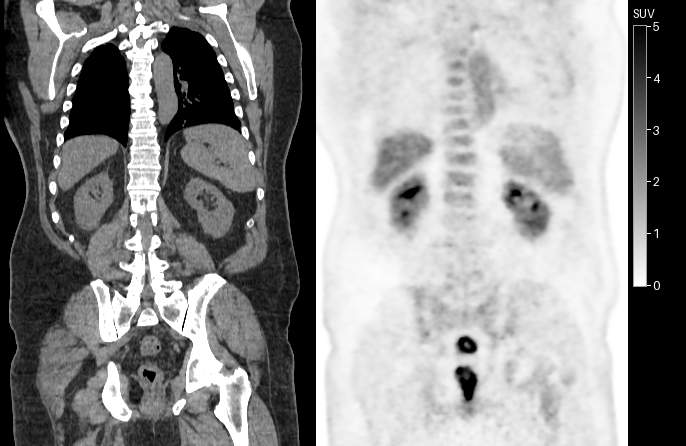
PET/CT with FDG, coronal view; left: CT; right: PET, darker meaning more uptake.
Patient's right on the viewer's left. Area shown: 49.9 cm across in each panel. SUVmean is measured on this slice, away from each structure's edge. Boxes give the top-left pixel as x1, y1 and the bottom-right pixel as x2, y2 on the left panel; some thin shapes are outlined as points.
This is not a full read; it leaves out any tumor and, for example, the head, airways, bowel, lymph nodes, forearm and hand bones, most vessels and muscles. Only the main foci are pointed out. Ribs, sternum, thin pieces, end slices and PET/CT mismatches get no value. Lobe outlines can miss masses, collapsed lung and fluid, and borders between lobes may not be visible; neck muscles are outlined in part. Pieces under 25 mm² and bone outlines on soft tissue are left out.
The plane lies in the back part of the trunk.
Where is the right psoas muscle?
At x1=115 y1=203 x2=126 y2=235.
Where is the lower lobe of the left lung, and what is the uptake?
At x1=161 y1=42 x2=239 y2=141; mean SUV 0.6, well below the liver.
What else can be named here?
Liver: x1=57 y1=135 x2=118 y2=190; mean SUV 2.4
Right paraspinal muscles: x1=115 y1=2 x2=135 y2=29; mean SUV 0.8
Left scapula: outline 219,2 225,3 226,22 231,34 235,41 245,49 251,61 256,91 254,99 249,97 246,75 226,24 220,16 200,11 200,9 216,5; mean SUV 0.8
Left ribs: x1=161 y1=24 x2=167 y2=32 and x1=206 y1=35 x2=217 y2=46 and x1=152 y1=38 x2=156 y2=48 and x1=218 y1=56 x2=226 y2=65 and x1=225 y1=73 x2=232 y2=83 and x1=231 y1=89 x2=238 y2=99 and x1=235 y1=107 x2=242 y2=118 and x1=242 y1=128 x2=247 y2=139 and x1=249 y1=152 x2=254 y2=163 and x1=258 y1=189 x2=262 y2=198 and x1=247 y1=219 x2=252 y2=226
Right gluteus medius: x1=63 y1=287 x2=98 y2=344; mean SUV 0.4
Left gluteus medius: x1=213 y1=285 x2=262 y2=365; mean SUV 0.6
Left paraspinal muscles: x1=143 y1=0 x2=162 y2=22; mean SUV 0.9
Upper lobe of the right lung: x1=79 y1=44 x2=121 y2=79; mean SUV 0.6, well below the liver
Left ischiopubic ramus and ischium: x1=172 y1=399 x2=184 y2=414; mean SUV 0.9
Left kidney: x1=185 y1=177 x2=234 y2=237; mean SUV 2.8, above the liver
Right ribs: outline 113,30 116,32 111,39 82,51 87,42 94,38 103,37 and x1=119 y1=40 x2=129 y2=48 and x1=127 y1=51 x2=130 y2=58 and x1=71 y1=65 x2=79 y2=76 and x1=66 y1=84 x2=74 y2=95 and x1=63 y1=101 x2=70 y2=111 and x1=60 y1=117 x2=67 y2=128 and x1=57 y1=135 x2=62 y2=146 and x1=54 y1=156 x2=58 y2=169 and x1=49 y1=182 x2=54 y2=193 and x1=52 y1=213 x2=57 y2=221 and x1=69 y1=236 x2=72 y2=240
Lower lobe of the right lung: x1=63 y1=58 x2=129 y2=146; mean SUV 0.6, well below the liver
Right pelvic bone: x1=102 y1=362 x2=130 y2=421; mean SUV 1.1
Right scapula: outline 42,0 51,0 56,22 63,33 70,35 71,33 80,33 85,30 81,36 70,36 62,42 53,70 54,93 52,99 49,97 49,80 59,40 48,24 37,13 37,3; mean SUV 0.9
Right gluteus maximus: x1=39 y1=327 x2=80 y2=415; mean SUV 0.5
Left femur: x1=204 y1=366 x2=250 y2=445; mean SUV 1.1
Right kidney: x1=73 y1=171 x2=112 y2=230; mean SUV 3.1, above the liver
Left iliac bone and acetabulum: x1=182 y1=275 x2=224 y2=393; mean SUV 0.9
Left gluteus minimus: outline 212,334 221,349 231,357 234,365 227,365 214,352 211,344; mean SUV 0.6
Vertebrae (parts of 17 levels): x1=135 y1=2 x2=140 y2=11 and x1=136 y1=14 x2=144 y2=23 and x1=129 y1=23 x2=160 y2=37 and x1=118 y1=24 x2=126 y2=32 and x1=130 y1=38 x2=151 y2=58 and x1=130 y1=59 x2=151 y2=74 and x1=130 y1=75 x2=150 y2=88 and x1=129 y1=89 x2=151 y2=102 and x1=133 y1=105 x2=153 y2=116 and x1=132 y1=117 x2=154 y2=132 and x1=130 y1=133 x2=158 y2=149 and x1=128 y1=152 x2=159 y2=167 and x1=127 y1=170 x2=159 y2=188 and x1=129 y1=191 x2=157 y2=211 and x1=130 y1=213 x2=135 y2=225 and x1=151 y1=213 x2=156 y2=225 and x1=124 y1=236 x2=140 y2=249 and x1=151 y1=236 x2=159 y2=249 and x1=119 y1=254 x2=143 y2=279 and x1=150 y1=254 x2=167 y2=275 and x1=152 y1=273 x2=180 y2=291 and x1=126 y1=275 x2=141 y2=295; mean SUV 1.5
Sacrum: x1=155 y1=290 x2=186 y2=331 and x1=112 y1=292 x2=138 y2=337 and x1=138 y1=310 x2=157 y2=324; mean SUV 1.3
Left psoas muscle: x1=160 y1=203 x2=174 y2=242
Aorta: x1=153 y1=52 x2=177 y2=123; mean SUV 1.9, below the liver
Spleen: x1=180 y1=124 x2=255 y2=191; mean SUV 1.6, below the liver
Upper lobe of the left lung: x1=164 y1=26 x2=223 y2=78; mean SUV 0.6, well below the liver
Right iliac bone: x1=90 y1=280 x2=116 y2=340; mean SUV 1.3
On PET there is increased uptake at x1=194 y1=189 x2=204 y2=197 and x1=216 y1=203 x2=221 y2=211, in or next to the left kidney (highest among them: peak above the display maximum of SUV 5). On PET there is increased uptake at x1=83 y1=185 x2=104 y2=198 and x1=87 y1=212 x2=90 y2=216, in or next to the right kidney (brightest of these: peak above the display maximum of SUV 5).
There is increased uptake outside the named organs at x1=140 y1=367 x2=159 y2=400 and x1=142 y1=338 x2=159 y2=352 (highest among them: peak above the display maximum of SUV 5).